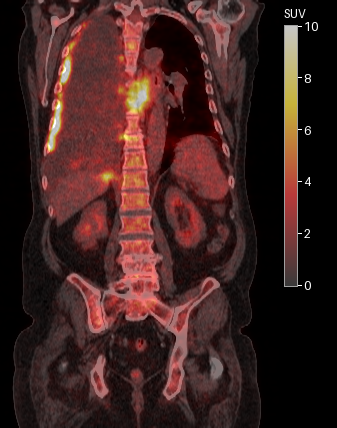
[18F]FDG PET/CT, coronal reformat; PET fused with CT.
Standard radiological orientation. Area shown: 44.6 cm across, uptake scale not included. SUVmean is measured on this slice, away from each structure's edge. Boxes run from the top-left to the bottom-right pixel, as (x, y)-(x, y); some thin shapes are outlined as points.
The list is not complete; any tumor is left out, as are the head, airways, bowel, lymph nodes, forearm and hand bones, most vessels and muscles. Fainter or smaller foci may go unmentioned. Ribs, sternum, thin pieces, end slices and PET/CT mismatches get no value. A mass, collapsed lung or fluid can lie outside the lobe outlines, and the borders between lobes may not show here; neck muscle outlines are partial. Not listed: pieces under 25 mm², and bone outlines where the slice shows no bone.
The plane lies in the back part of the trunk.
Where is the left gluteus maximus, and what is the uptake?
At (205, 402)-(229, 427) and (221, 342)-(235, 374); SUVmean 0.5.
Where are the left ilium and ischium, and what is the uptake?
Outline (209, 276) (219, 282) (219, 286) (204, 299) (201, 299) (188, 313) (188, 322) (186, 323) (188, 354) (182, 366) (183, 376) (180, 388) (174, 397) (166, 399) (162, 392) (168, 380) (170, 360) (176, 339) (175, 334) (168, 328) (172, 322) (173, 312) (177, 306) (183, 306) (192, 298) (199, 297) (203, 283); SUVmean 2.1.
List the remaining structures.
Liver: (52, 169)-(108, 224); SUVmean 1.8 away from the focus
Sacrum: (100, 289)-(172, 328); SUVmean 2.7
Spleen: (170, 137)-(227, 200); SUVmean 2.3
Right gluteus maximus: (35, 321)-(75, 427); SUVmean 0.5
Left humerus: (216, 0)-(243, 23); SUVmean 0.4
Right deep back muscles: (114, 0)-(129, 5)
Vertebrae (parts of 16 levels): (129, 0)-(142, 7) and (114, 2)-(131, 14) and (140, 6)-(157, 16) and (122, 21)-(141, 38) and (124, 39)-(139, 53) and (126, 54)-(137, 68) and (126, 69)-(134, 72) and (128, 111)-(134, 114) and (126, 116)-(139, 132) and (124, 133)-(142, 149) and (123, 150)-(146, 168) and (121, 171)-(147, 189) and (119, 191)-(150, 209) and (118, 216)-(152, 234) and (118, 238)-(155, 258) and (120, 257)-(158, 277) and (109, 278)-(158, 294); SUVmean 3.4 away from the foci
Left scapula: (195, 8)-(229, 57); SUVmean 1.7
Aorta: (147, 99)-(164, 172) and (143, 49)-(163, 72); SUVmean 1.9
Left femur: (210, 357)-(222, 380)
Left iliacus: (176, 289)-(197, 301)
Right ribs: (117, 19)-(122, 25) and (71, 26)-(80, 35) and (62, 45)-(67, 57) and (59, 64)-(64, 74) and (54, 83)-(60, 93) and (52, 99)-(58, 110) and (49, 118)-(55, 130) and (44, 143)-(49, 155) and (42, 175)-(46, 189) and (48, 205)-(52, 215)
Right ilium: (66, 272)-(103, 331); SUVmean 2.8
Right clavicle: (70, 0)-(77, 1)
Left lower lobe: outline (183, 96) (192, 96) (200, 103) (207, 105) (213, 122) (213, 129) (220, 142) (208, 134) (185, 134) (184, 136) (179, 136) (172, 143) (172, 151) (174, 152) (172, 160) (161, 172) (164, 145) (167, 140) (169, 111) (183, 102) and (162, 64)-(175, 74); SUVmean 0.8
Left deep back muscles: (141, 0)-(156, 5)
Left gluteus medius: (193, 289)-(227, 350); SUVmean 0.7
Right psoas: (104, 214)-(117, 275); SUVmean 1.0
Left upper lobe: (145, 17)-(207, 104); SUVmean 0.5
Left kidney: (164, 186)-(205, 247); SUVmean 2.0
Right scapula: outline (71, 8) (72, 8) (72, 14) (71, 14) (70, 16) (68, 16) (67, 17) (65, 22) (62, 22) (60, 23) (59, 25) (57, 25) (53, 32) (53, 35) (52, 36) (53, 38) (51, 39) (51, 42) (50, 43) (50, 48) (48, 51) (48, 55) (47, 56) (47, 63) (46, 64) (46, 68) (45, 69) (45, 76) (46, 77) (46, 85) (45, 86) (45, 98) (47, 102) (46, 102) (45, 104) (43, 104) (42, 102) (42, 98) (43, 97) (43, 90) (45, 87) (45, 64) (46, 63) (46, 54) (48, 50) (48, 45) (49, 44) (49, 38) (51, 37) (51, 34) (52, 33) (52, 26) (51, 25) (51, 17) (52, 17) (53, 15) (55, 15) (56, 17) (59, 17) (60, 19) (61, 19) (62, 17) (67, 17) (68, 15) (70, 14) (70, 9) and (38, 0)-(43, 3); SUVmean 2.2
Pulmonary artery: (172, 75)-(184, 93)
Left clavicle: (188, 0)-(201, 12); SUVmean 1.0
Right kidney: (73, 199)-(107, 247); SUVmean 2.3
Right gluteus medius: (56, 282)-(86, 339); SUVmean 0.6
Left ribs: outline (161, 8) (175, 11) (182, 17) (185, 23) (181, 22) (177, 18) (174, 18) (173, 16) (168, 16) (167, 14) (160, 14) (157, 12) (157, 9) and (143, 23)-(147, 29) and (195, 36)-(201, 46) and (201, 53)-(207, 63) and (204, 69)-(210, 80) and (206, 84)-(211, 93) and (209, 101)-(215, 112) and (214, 120)-(221, 134) and (222, 143)-(229, 155) and (228, 175)-(233, 187) and (230, 210)-(232, 217)
Right hip bone: (90, 355)-(107, 397); SUVmean 1.9
Left psoas: (152, 216)-(173, 290); SUVmean 1.1
Pancreas: (181, 182)-(184, 185)
On PET there is increased uptake at (85, 225)-(88, 230), in or next to the right kidney (peak SUV 4.4 in this picture).
An area of increased uptake lies in the chest, right of the midline, covering (46, 23)-(86, 151); peak above SUV 10, the top of the scale. Increased uptake in the chest, near the midline covers (115, 71)-(152, 145) (peak above SUV 10, the top of the scale). A focus of increased uptake lies at the edge of the liver, at (99, 171)-(118, 183); peak SUV 8.2 in this picture. There is a focus of increased uptake in the spine (peak SUV 5.9 in this picture), at (122, 41)-(136, 50). A focus of increased uptake lies in the chest, near the midline, next to the spine, at (117, 54)-(125, 63); peak SUV 5.8 in this picture. There is a focus of increased uptake in the spine (peak SUV 5.7 in this picture), at (120, 173)-(144, 187).